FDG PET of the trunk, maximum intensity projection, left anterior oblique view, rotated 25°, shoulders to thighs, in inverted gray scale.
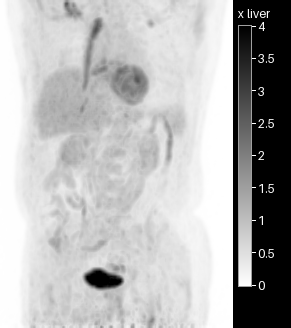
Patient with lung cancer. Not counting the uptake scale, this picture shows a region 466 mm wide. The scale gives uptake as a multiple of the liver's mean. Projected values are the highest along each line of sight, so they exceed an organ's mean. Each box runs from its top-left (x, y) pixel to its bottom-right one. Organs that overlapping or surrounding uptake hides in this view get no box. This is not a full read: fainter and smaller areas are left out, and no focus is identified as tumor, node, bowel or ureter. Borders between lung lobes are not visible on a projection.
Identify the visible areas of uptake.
| Structure | Location | Uptake |
|---|---|---|
| heart | (79, 59) to (150, 113) | peak uptake 2.7 times the liver's mean |
| liver | (34, 65) to (122, 145) | projected value about 1.1 x the liver's mean |
| right kidney | (56, 129) to (93, 175) | peak uptake 1.5 times the liver's mean |
| left kidney | (129, 142) to (159, 178) | peak uptake 1.3 times the liver's mean |
| urinary bladder | (81, 267) to (125, 290) | peak above 4 times the liver's mean, the top of the scale |
An area of increased uptake lies in the chest, near the midline, covering (83, 17) to (104, 68); peak uptake 2.7 times the liver's mean. Focal uptake in the lower neck, right of the midline, at (63, 0) to (83, 18): peak uptake 2.6 times the liver's mean.